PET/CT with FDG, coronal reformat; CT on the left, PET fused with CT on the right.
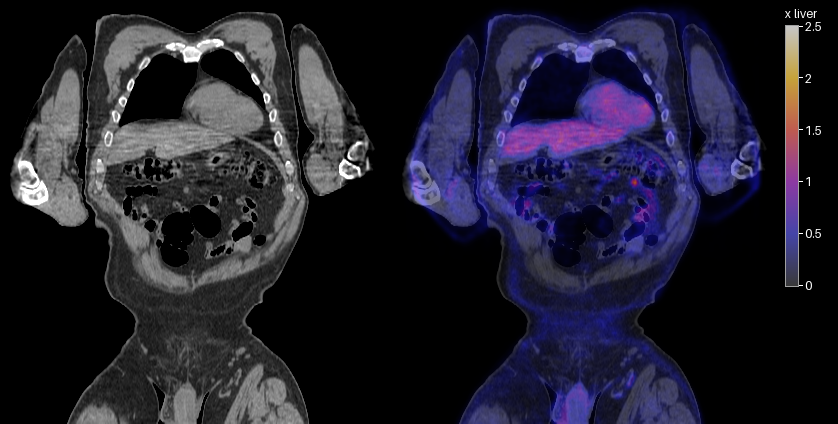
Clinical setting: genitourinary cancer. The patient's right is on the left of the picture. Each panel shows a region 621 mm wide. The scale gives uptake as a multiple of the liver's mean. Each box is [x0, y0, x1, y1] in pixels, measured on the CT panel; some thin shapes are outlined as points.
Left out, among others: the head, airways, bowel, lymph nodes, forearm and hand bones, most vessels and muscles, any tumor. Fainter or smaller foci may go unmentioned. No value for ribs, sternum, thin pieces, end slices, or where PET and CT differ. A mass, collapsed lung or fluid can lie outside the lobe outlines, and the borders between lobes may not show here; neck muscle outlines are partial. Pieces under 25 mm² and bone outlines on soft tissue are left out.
The plane lies in the front part of the trunk.
On this slice:
- Liver: [106, 124, 232, 164]; mean uptake on this slice 0.9 times the whole liver's mean
- Right middle lobe: [120, 84, 191, 123]; mean uptake 0.1 times the liver's
- Left upper lobe: outline 217,51 227,51 232,54 246,69 251,82 261,94 263,106 242,89 204,70 201,65 204,56; mean uptake 0.1 times the liver's
- Right upper lobe: [135, 54, 196, 85]; mean uptake 0.1 times the liver's
- Stomach: [206, 152, 229, 168]
- Myocardium: [232, 98, 261, 130]; mean uptake 0.8 times the liver's
- Left ventricle: [244, 109, 255, 123]
- Right ventricle: [191, 83, 245, 134]; mean uptake 0.8 times the liver's
- Left humerus: [348, 143, 363, 160]; mean uptake 0.3 times the liver's
- Right humerus: [18, 159, 39, 188]; mean uptake 0.3 times the liver's
- Sternum: [182, 43, 202, 61]
- Right ribs: [139, 58, 149, 68] and [127, 79, 134, 91] and [120, 98, 126, 106] and [113, 111, 120, 123] and [105, 131, 113, 145]
- Left ribs: [215, 39, 221, 46] and [234, 53, 243, 61] and [251, 75, 258, 85] and [263, 94, 269, 104] and [269, 109, 275, 121] and [273, 131, 281, 145]